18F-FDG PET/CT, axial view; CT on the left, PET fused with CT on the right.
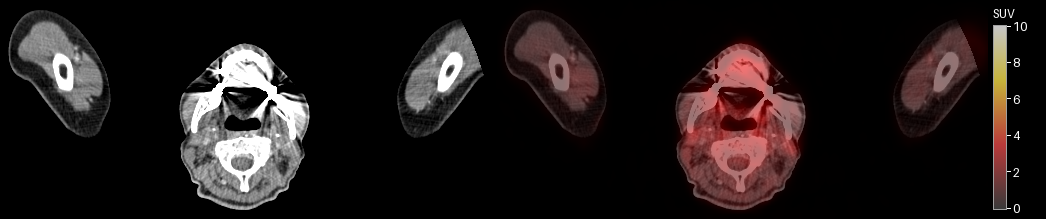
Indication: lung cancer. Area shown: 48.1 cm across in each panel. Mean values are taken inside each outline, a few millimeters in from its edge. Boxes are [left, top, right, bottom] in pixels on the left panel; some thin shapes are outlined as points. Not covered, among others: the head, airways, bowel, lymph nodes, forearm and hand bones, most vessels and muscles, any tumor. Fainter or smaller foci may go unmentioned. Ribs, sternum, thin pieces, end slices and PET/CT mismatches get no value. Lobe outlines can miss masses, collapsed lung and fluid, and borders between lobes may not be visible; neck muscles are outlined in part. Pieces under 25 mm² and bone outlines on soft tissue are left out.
Level of the upper cervical spine.
| Structure | Location | Uptake |
|---|---|---|
| left humerus | [437, 52, 462, 91] | SUVmean about 0.8 |
| right humerus | [53, 53, 73, 91] | SUVmean about 0.9 |
| cervical vertebra | [216, 138, 269, 191] | SUVmean about 2.3 |